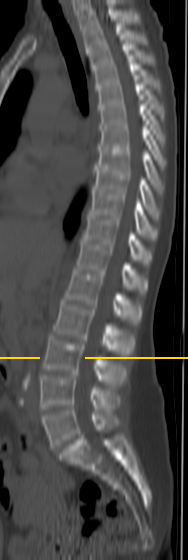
Sagittal CT along the spine; the yellow line, broken over the vertebra, marks the level of the next picture.
The line runs through the body of L3.
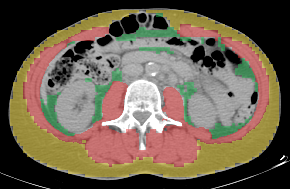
Transverse CT slice, soft-tissue window, with three tissues tinted.
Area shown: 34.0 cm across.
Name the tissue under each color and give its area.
Red: skeletal muscle, 126 cm²
Green: visceral fat, 36 cm²
Yellow: subcutaneous fat, 131 cm²